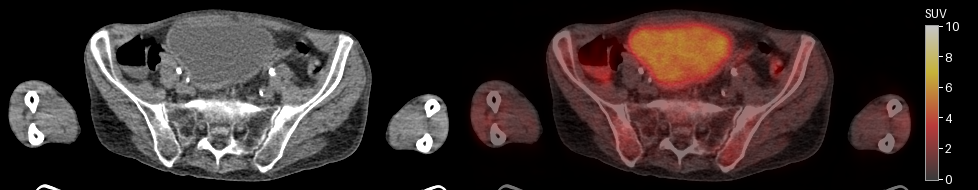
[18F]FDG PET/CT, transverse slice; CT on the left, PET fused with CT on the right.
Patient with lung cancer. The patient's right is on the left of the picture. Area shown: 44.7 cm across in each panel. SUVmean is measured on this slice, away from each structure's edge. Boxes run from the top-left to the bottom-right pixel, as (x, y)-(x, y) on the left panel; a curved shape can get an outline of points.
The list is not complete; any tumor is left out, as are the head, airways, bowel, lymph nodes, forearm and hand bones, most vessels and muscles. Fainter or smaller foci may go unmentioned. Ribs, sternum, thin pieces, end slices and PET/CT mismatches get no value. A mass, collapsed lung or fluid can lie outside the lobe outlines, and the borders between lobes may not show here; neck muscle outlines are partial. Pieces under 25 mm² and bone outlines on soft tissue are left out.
The slice passes through the pelvis.
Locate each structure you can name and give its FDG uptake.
Urinary bladder, (167, 17)-(273, 84), peak SUV 6.0 in this picture. Left iliac artery: (268, 68)-(274, 75). Right iliac artery at (176, 68)-(181, 73). The left iliac vein is at (262, 86)-(274, 99). Right iliac vein: (176, 82)-(189, 93). Left deep back muscles, (222, 157)-(247, 172), SUVmean about 0.6. The right deep back muscles are at (184, 149)-(212, 168), SUVmean about 0.8. The left gluteus maximus is at (284, 139)-(326, 162), SUVmean about 0.8. The right gluteus maximus is at (130, 136)-(150, 155). Left gluteus medius outline (356, 65) (363, 71) (363, 85) (343, 119) (298, 144) (290, 145) (291, 136) (307, 117) (341, 95): SUVmean about 0.9. The right gluteus medius is at outline (91, 63) (137, 111) (149, 129) (149, 139) (134, 133) (114, 113) (91, 76), SUVmean about 0.9. The left gluteus minimus is at outline (350, 57) (352, 57) (351, 75) (343, 90) (335, 98) (324, 104) (319, 104) (341, 81). Left iliopsoas, (270, 57)-(332, 104), SUVmean about 0.9. The right iliopsoas is at outline (164, 57) (174, 62) (177, 79) (170, 87) (163, 88) (163, 98) (158, 101) (136, 95) (122, 81) (121, 77) (131, 83) (160, 86) (159, 65), SUVmean about 1.1. Left ilium, outline (339, 36) (349, 37) (352, 44) (337, 85) (298, 120) (280, 158) (262, 172) (255, 164) (255, 156) (275, 125) (276, 117) (284, 106) (301, 105) (321, 90) (332, 67), SUVmean about 1.7. Right ilium outline (104, 28) (107, 29) (110, 59) (118, 79) (144, 102) (151, 105) (161, 103) (161, 115) (180, 146) (180, 153) (170, 165) (165, 165) (154, 150) (153, 136) (141, 109) (105, 75) (94, 58) (91, 39): SUVmean about 1.7. The sacrum is at (162, 100)-(277, 162), SUVmean about 1.2.